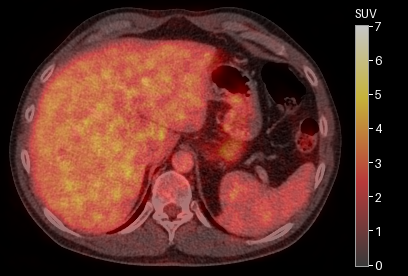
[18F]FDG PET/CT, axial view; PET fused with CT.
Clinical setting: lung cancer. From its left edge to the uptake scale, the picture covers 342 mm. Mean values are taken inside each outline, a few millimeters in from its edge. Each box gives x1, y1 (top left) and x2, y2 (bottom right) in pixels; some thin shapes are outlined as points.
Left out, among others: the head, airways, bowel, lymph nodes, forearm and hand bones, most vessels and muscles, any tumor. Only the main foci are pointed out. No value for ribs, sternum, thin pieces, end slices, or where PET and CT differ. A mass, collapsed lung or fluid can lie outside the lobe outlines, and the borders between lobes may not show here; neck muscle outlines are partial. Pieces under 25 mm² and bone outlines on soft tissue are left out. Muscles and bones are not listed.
Abdomen.
Outlined structures:
Liver: x1=28 y1=38 x2=216 y2=232; SUVmean about 3.1
Left lower lobe: x1=203 y1=207 x2=213 y2=221
Right lower lobe: x1=119 y1=195 x2=147 y2=229
Spleen: x1=219 y1=162 x2=315 y2=235; SUVmean about 2.2
Stomach: x1=210 y1=62 x2=262 y2=161 and x1=203 y1=150 x2=213 y2=160; SUVmean about 1.9
Aorta: x1=171 y1=151 x2=193 y2=172; SUVmean about 2.5
Inferior vena cava: x1=139 y1=145 x2=153 y2=163
Portal and splenic vein: x1=256 y1=165 x2=269 y2=184